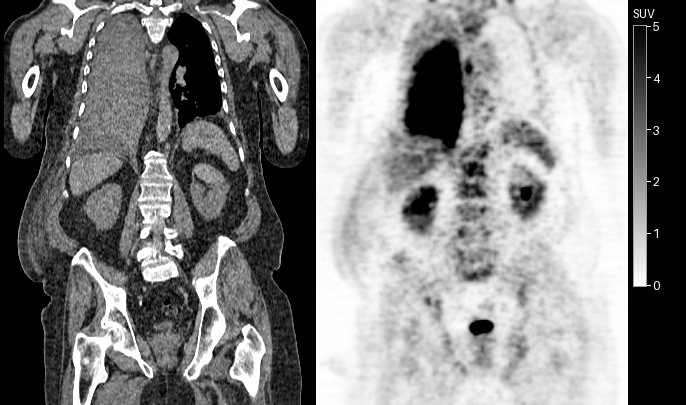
[18F]FDG PET/CT, coronal view; left: CT; right: PET, darker meaning more uptake.
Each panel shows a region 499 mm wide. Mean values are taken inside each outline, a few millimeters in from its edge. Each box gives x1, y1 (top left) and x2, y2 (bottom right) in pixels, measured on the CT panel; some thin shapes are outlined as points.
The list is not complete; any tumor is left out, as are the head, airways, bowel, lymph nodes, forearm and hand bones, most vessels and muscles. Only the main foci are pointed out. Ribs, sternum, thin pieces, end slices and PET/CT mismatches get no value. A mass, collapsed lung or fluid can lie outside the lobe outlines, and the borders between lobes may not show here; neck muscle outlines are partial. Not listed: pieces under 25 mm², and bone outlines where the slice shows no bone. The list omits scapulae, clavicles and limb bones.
The plane lies in the back part of the trunk.
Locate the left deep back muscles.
At x1=163 y1=0 x2=178 y2=5.
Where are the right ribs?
At x1=112 y1=4 x2=133 y2=12 and x1=141 y1=17 x2=144 y2=25 and x1=96 y1=22 x2=102 y2=31 and x1=89 y1=39 x2=93 y2=46 and x1=87 y1=52 x2=91 y2=59 and x1=84 y1=66 x2=88 y2=74 and x1=82 y1=82 x2=85 y2=93 and x1=79 y1=103 x2=83 y2=115 and x1=73 y1=127 x2=76 y2=138 and x1=65 y1=157 x2=68 y2=168 and x1=63 y1=191 x2=67 y2=196.
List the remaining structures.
Right hip bone: outline 80,247 87,249 90,260 99,275 104,277 108,283 115,287 120,287 125,292 125,314 132,330 139,357 147,366 151,367 151,378 144,374 138,365 137,359 114,348 113,345 118,338 116,332 112,329 105,329 101,325 105,314 104,292 96,279 83,265 71,263; SUVmean about 1.5
Vertebrae (parts of 10 levels): x1=149 y1=0 x2=160 y2=5 and x1=133 y1=2 x2=151 y2=14 and x1=160 y1=4 x2=181 y2=14 and x1=146 y1=19 x2=151 y2=20 and x1=146 y1=21 x2=165 y2=36 and x1=152 y1=37 x2=160 y2=42 and x1=145 y1=152 x2=160 y2=158 and x1=141 y1=159 x2=170 y2=177 and x1=138 y1=182 x2=171 y2=200 and x1=140 y1=204 x2=169 y2=222 and x1=140 y1=227 x2=150 y2=237 and x1=164 y1=227 x2=176 y2=237 and x1=166 y1=240 x2=181 y2=256 and x1=138 y1=247 x2=167 y2=265; SUVmean about 3.4 away from the focus
Right gluteus medius: x1=66 y1=266 x2=90 y2=335; SUVmean about 1.0
Sacrum: x1=142 y1=261 x2=177 y2=280; SUVmean about 3.1
Left ribs: x1=167 y1=17 x2=171 y2=25 and x1=202 y1=22 x2=210 y2=33 and x1=212 y1=41 x2=217 y2=51 and x1=216 y1=56 x2=219 y2=65 and x1=218 y1=69 x2=222 y2=76 and x1=221 y1=82 x2=225 y2=93 and x1=223 y1=101 x2=227 y2=111 and x1=230 y1=122 x2=234 y2=134 and x1=239 y1=148 x2=243 y2=160 and x1=246 y1=189 x2=248 y2=194
Right kidney: x1=84 y1=182 x2=121 y2=230; over SUV 5, where the scale ends
Right deep back muscles: x1=135 y1=0 x2=148 y2=3
Left gluteus medius: x1=221 y1=247 x2=259 y2=321; SUVmean about 0.9
Left hip bone: outline 219,236 226,236 235,244 228,247 221,259 215,281 216,303 223,315 224,329 211,351 209,361 200,367 195,378 186,380 183,373 196,353 202,312 202,304 196,291 196,283 199,277 207,277 215,269; SUVmean about 1.6
Right psoas: x1=120 y1=187 x2=137 y2=254; SUVmean about 0.9
Left iliacus: x1=197 y1=257 x2=213 y2=273
Right iliopsoas: x1=97 y1=262 x2=123 y2=284; SUVmean about 0.8
Left kidney: x1=190 y1=163 x2=229 y2=218; SUVmean about 3.0
Spleen: x1=182 y1=120 x2=238 y2=171; SUVmean about 2.8
Left upper lobe: x1=168 y1=13 x2=212 y2=70; SUVmean about 0.5
Left lower lobe: x1=169 y1=64 x2=220 y2=126 and x1=171 y1=73 x2=174 y2=81; SUVmean about 0.5
Right gluteus minimus: outline 91,281 95,281 102,291 105,310 97,325 82,331 83,326 92,320 96,310; SUVmean about 1.0
Left psoas: x1=172 y1=182 x2=191 y2=235; SUVmean about 1.0
Left gluteus minimus: outline 219,292 224,305 229,307 234,313 235,320 232,320 225,312 223,312 218,299
Aorta: x1=155 y1=45 x2=178 y2=143; SUVmean about 1.8
Liver: x1=68 y1=154 x2=121 y2=194; SUVmean about 2.6
Pulmonary artery: x1=176 y1=69 x2=182 y2=81
On PET there is increased uptake at x1=197 y1=186 x2=215 y2=200, x1=208 y1=202 x2=215 y2=213 and x1=217 y1=195 x2=224 y2=203, in or next to the left kidney (highest among them: peak over SUV 5, where the scale ends). On PET there is increased uptake at x1=87 y1=187 x2=120 y2=216 and x1=102 y1=225 x2=106 y2=228, in or next to the right kidney (brightest of these: peak over SUV 5, where the scale ends).
Increased uptake in the chest, right of the midline covers x1=87 y1=37 x2=148 y2=153 (peak over SUV 5, where the scale ends). Focal uptake in the chest, near the midline, at x1=147 y1=60 x2=156 y2=74: peak over SUV 5, where the scale ends. Focal uptake in the spine, at x1=147 y1=161 x2=168 y2=175: peak over SUV 5, where the scale ends.
There is increased uptake at x1=154 y1=321 x2=176 y2=335 (peak over SUV 5, where the scale ends).